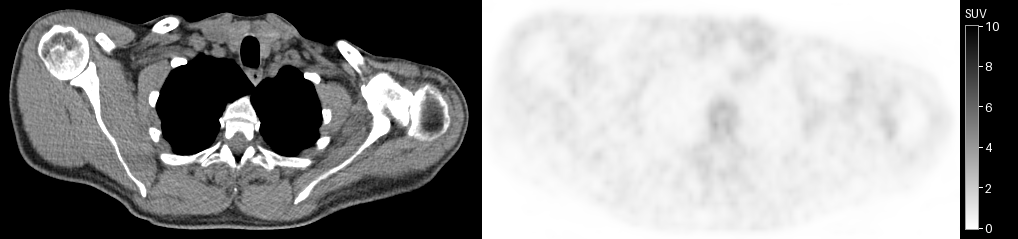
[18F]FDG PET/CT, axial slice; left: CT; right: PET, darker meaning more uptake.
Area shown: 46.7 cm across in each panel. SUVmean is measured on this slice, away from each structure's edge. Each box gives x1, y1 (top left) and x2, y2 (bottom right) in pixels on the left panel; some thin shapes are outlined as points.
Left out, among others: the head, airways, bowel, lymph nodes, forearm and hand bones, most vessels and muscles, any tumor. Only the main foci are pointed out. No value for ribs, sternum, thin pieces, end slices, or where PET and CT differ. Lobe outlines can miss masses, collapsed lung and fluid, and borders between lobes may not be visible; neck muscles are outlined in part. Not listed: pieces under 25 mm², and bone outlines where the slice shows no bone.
Lower neck and top of the chest.
Upper lobe of the left lung, x1=252 y1=66 x2=320 y2=156, mean SUV 0.5. The upper lobe of the right lung is at x1=157 y1=55 x2=253 y2=154, mean SUV 0.4. Left lobe of the thyroid, x1=254 y1=28 x2=277 y2=57, mean SUV 1.4. The right lobe of the thyroid is at x1=229 y1=25 x2=253 y2=50, mean SUV 1.5. Left paraspinal muscles x1=241 y1=164 x2=269 y2=191: mean SUV 1.2. Right paraspinal muscles, x1=198 y1=163 x2=231 y2=194, mean SUV 1.0. The left clavicle is at x1=337 y1=40 x2=363 y2=70, mean SUV 0.6. Right clavicle: x1=153 y1=17 x2=178 y2=33. Left humerus, x1=408 y1=85 x2=449 y2=140, mean SUV 0.5. Right humerus, x1=38 y1=25 x2=88 y2=79, mean SUV 0.4. The left scapula is at outline 380,73 388,74 396,84 410,91 407,125 395,123 348,163 323,178 317,188 313,186 304,199 296,202 311,179 343,163 364,143 372,128 373,117 362,87, mean SUV 1.1. Right scapula outline 89,61 95,65 99,79 101,119 115,139 129,171 144,186 144,195 128,177 113,145 99,127 85,91 71,83 and x1=96 y1=33 x2=113 y2=51: mean SUV 1.0. Vertebrae (parts of three levels), x1=224 y1=97 x2=256 y2=120 and x1=226 y1=121 x2=253 y2=139 and x1=201 y1=146 x2=234 y2=166 and x1=241 y1=147 x2=254 y2=162 and x1=252 y1=155 x2=271 y2=168, mean SUV 2.3. The right ribs are at x1=170 y1=58 x2=186 y2=66 and x1=150 y1=92 x2=159 y2=106 and x1=220 y1=119 x2=224 y2=126 and x1=150 y1=129 x2=159 y2=140 and outline 220,142 214,152 196,162 169,163 161,157 161,155 189,157 212,148. Left ribs: x1=304 y1=73 x2=319 y2=83 and x1=323 y1=109 x2=330 y2=123 and x1=255 y1=122 x2=259 y2=129 and x1=317 y1=138 x2=328 y2=148 and outline 257,147 280,157 300,158 309,162 303,166 283,165 282,163 273,165.